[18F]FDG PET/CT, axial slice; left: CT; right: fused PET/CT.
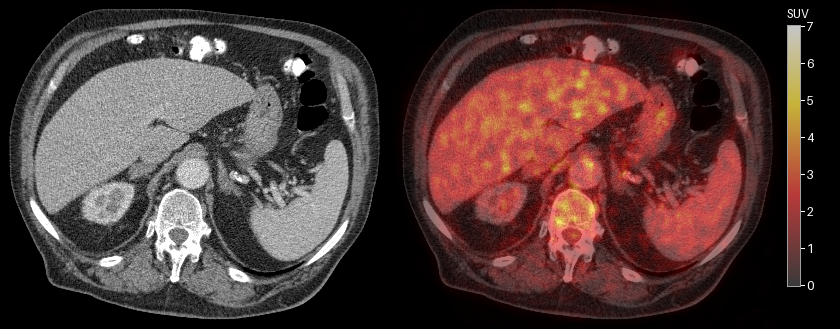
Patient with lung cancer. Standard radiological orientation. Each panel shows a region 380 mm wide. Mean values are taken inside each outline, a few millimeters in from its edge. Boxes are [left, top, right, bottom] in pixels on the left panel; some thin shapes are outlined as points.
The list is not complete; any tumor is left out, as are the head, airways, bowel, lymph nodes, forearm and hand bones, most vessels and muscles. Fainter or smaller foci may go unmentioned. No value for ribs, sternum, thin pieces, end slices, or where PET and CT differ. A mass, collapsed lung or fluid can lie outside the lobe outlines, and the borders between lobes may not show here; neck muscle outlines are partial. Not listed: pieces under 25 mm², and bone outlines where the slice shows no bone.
Abdominal level.
Anatomy and uptake:
- Left adrenal gland: [218, 164, 239, 196]
- Right adrenal gland: [127, 163, 154, 179]
- Right kidney: [83, 183, 133, 223]; SUVmean 2.0
- Liver: [35, 58, 257, 214]; SUVmean 2.6 away from the focus
- Spleen: [249, 140, 348, 260]; SUVmean 2.1
- Stomach: [238, 87, 282, 169]; SUVmean 2.4; within 1 cm of its outline or inside it: peak SUV 4.2 in this picture
- Aorta: [175, 158, 208, 188]; SUVmean 2.5
- Inferior vena cava: [140, 144, 170, 165]; SUVmean 2.1
- Portal and splenic vein: [272, 187, 283, 205] and [295, 187, 303, 192]
- Left deep back muscles: [183, 257, 246, 302]; SUVmean 1.0
- Right deep back muscles: [101, 249, 166, 289]; SUVmean 1.1
- Vertebrae (parts of two levels): [155, 189, 206, 260] and outline 166,246 175,250 187,247 196,250 194,256 191,253 183,258 179,267 179,276 174,282 171,279 174,264 171,255 164,249; SUVmean 3.3
- Right ribs: [49, 81, 56, 89] and [32, 201, 59, 240] and [147, 223, 153, 236] and [100, 257, 122, 265]
- Left ribs: [343, 112, 354, 129] and [304, 221, 347, 265] and [229, 267, 249, 281]
A focus of increased uptake lies over the liver, at [110, 165, 115, 170]; peak SUV 4.4 in this picture.